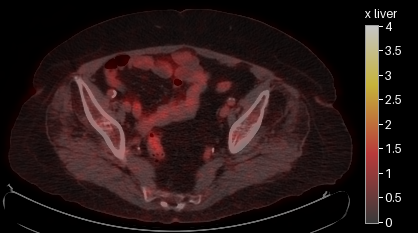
PET/CT with FDG, axial view; fused image.
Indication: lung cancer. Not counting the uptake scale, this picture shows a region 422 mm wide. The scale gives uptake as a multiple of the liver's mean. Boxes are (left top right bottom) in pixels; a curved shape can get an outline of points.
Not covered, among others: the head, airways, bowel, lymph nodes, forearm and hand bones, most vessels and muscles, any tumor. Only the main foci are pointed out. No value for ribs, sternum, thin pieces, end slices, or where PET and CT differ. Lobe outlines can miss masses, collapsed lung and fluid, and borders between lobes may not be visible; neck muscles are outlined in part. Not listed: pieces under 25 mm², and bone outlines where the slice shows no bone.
The slice passes through the pelvis.
| Structure | Location | Uptake |
|---|---|---|
| left external iliac artery | (227 97 234 105) | - |
| right external iliac artery | (107 90 115 97) | - |
| left external iliac vein | (219 106 228 117) | - |
| right iliac vein | (123 103 130 111) | - |
| left gluteus maximus | (205 155 294 204) | mean uptake 0.3 times the liver's |
| right gluteus maximus | (58 148 142 203) | mean uptake 0.3 times the liver's |
| left gluteus medius | outline 291,97 300,106 296,124 298,145 295,153 243,159 251,149 281,129 | mean uptake 0.3 times the liver's |
| right gluteus medius | outline 58,93 63,94 66,100 72,123 107,155 92,150 67,148 56,142 54,131 57,121 51,105 | mean uptake 0.4 times the liver's |
| left gluteus minimus | outline 276,95 283,98 283,109 277,124 257,143 249,146 265,122 272,99 | mean uptake 0.3 times the liver's |
| right gluteus minimus | outline 68,88 72,88 76,93 82,111 101,137 101,141 86,132 76,119 66,95 | mean uptake 0.4 times the liver's |
| left iliopsoas | outline 265,81 268,82 268,86 231,122 228,119 228,111 254,86 | mean uptake 0.3 times the liver's |
| right iliopsoas | (89 84 124 121) | mean uptake 0.4 times the liver's |
| left ilium | (228 90 268 153) | mean uptake 0.5 times the liver's |
| right ilium | outline 74,77 82,80 100,107 121,127 124,160 115,156 103,136 87,118 | mean uptake 0.6 times the liver's |
| coccyx or lowest sacrum | (142 187 185 209) and (188 195 200 203) | - |